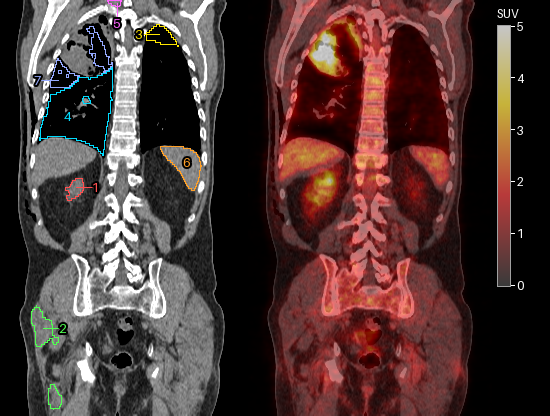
18F-FDG PET/CT, coronal view; CT on the left, PET fused with CT on the right.
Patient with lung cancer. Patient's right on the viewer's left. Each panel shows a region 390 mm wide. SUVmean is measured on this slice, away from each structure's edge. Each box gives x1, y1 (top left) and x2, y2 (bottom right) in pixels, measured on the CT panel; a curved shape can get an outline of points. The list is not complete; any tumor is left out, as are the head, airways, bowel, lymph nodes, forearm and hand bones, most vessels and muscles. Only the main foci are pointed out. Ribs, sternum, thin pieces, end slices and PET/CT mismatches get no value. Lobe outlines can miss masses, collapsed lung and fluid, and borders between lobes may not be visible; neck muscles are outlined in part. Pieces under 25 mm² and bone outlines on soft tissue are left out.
The plane lies in the back part of the trunk.
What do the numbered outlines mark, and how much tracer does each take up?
1: right kidney
2: right gluteus maximus, SUVmean 0.7
3: left upper lobe
4: right lower lobe, SUVmean 0.7
5: right deep back muscles
6: spleen, SUVmean 2.0
7: right upper lobe, SUVmean 0.7
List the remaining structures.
Liver: x1=32 y1=137 x2=96 y2=185; SUVmean 2.1
Left lower lobe: x1=139 y1=41 x2=200 y2=151; SUVmean 0.6
Right middle lobe: x1=50 y1=88 x2=63 y2=93
Left deep back muscles: x1=132 y1=225 x2=153 y2=259 and x1=132 y1=0 x2=145 y2=14; SUVmean 0.9
Left gluteus maximus: x1=165 y1=296 x2=211 y2=415; SUVmean 0.7
Left gluteus medius: x1=160 y1=262 x2=190 y2=325; SUVmean 0.8
Right gluteus medius: x1=40 y1=259 x2=75 y2=316; SUVmean 0.8
Left ilium: x1=149 y1=257 x2=165 y2=318; SUVmean 1.9
Left ischium: x1=151 y1=367 x2=157 y2=378
Left hip bone: x1=148 y1=345 x2=152 y2=355
Right ilium: x1=71 y1=253 x2=89 y2=316; SUVmean 1.8
Right hip bone: x1=76 y1=341 x2=94 y2=383; SUVmean 1.0
Sacrum: x1=86 y1=268 x2=154 y2=316 and x1=127 y1=274 x2=143 y2=282; SUVmean 1.8
Left scapula: outline 203,0 212,1 204,7 197,21 197,31 206,66 206,78 203,89 201,89 200,84 204,78 202,52 199,48 193,22 190,18 182,16 181,11 194,13; SUVmean 0.9
Right scapula: outline 48,0 68,1 58,13 42,43 34,67 34,83 29,85 27,77 31,52 45,18; SUVmean 1.1
Vertebrae (parts of 17 levels): x1=123 y1=0 x2=131 y2=6 and x1=105 y1=4 x2=136 y2=20 and x1=131 y1=17 x2=145 y2=29 and x1=116 y1=21 x2=124 y2=29 and x1=120 y1=30 x2=123 y2=44 and x1=133 y1=30 x2=138 y2=42 and x1=118 y1=47 x2=137 y2=61 and x1=117 y1=62 x2=136 y2=76 and x1=116 y1=75 x2=136 y2=89 and x1=114 y1=90 x2=135 y2=102 and x1=113 y1=105 x2=135 y2=119 and x1=111 y1=120 x2=135 y2=134 and x1=109 y1=135 x2=135 y2=151 and x1=107 y1=154 x2=135 y2=170 and x1=108 y1=172 x2=115 y2=185 and x1=127 y1=174 x2=138 y2=185 and x1=105 y1=193 x2=117 y2=211 and x1=123 y1=193 x2=138 y2=220 and outline 109,212 112,214 113,223 123,221 124,228 133,234 132,239 127,239 122,230 119,229 116,237 109,241 111,225 108,222 90,228 91,223 103,219 and x1=130 y1=212 x2=138 y2=222 and x1=104 y1=232 x2=108 y2=243 and x1=133 y1=234 x2=137 y2=241 and x1=107 y1=240 x2=133 y2=259 and x1=102 y1=253 x2=106 y2=263 and x1=108 y1=259 x2=117 y2=271 and x1=124 y1=259 x2=136 y2=273; SUVmean 2.0
Right ribs: outline 99,6 103,6 103,10 100,10 96,14 93,14 92,16 89,16 88,18 85,18 78,23 79,19 85,13 87,13 88,11 92,11 and x1=109 y1=19 x2=113 y2=23 and x1=114 y1=32 x2=118 y2=38 and x1=62 y1=36 x2=67 y2=42 and x1=116 y1=45 x2=119 y2=50 and x1=53 y1=51 x2=59 y2=59 and x1=46 y1=64 x2=52 y2=74 and x1=43 y1=81 x2=47 y2=89 and x1=42 y1=94 x2=47 y2=102 and x1=37 y1=109 x2=42 y2=119 and x1=31 y1=129 x2=37 y2=143 and x1=29 y1=154 x2=34 y2=166 and x1=31 y1=189 x2=35 y2=198 and x1=38 y1=219 x2=40 y2=224
Left ribs: outline 152,15 156,17 158,21 165,22 166,24 173,24 178,30 179,36 175,31 172,31 164,23 158,23 157,21 148,21 147,19 and x1=140 y1=30 x2=145 y2=36 and x1=183 y1=45 x2=189 y2=55 and x1=138 y1=45 x2=141 y2=51 and x1=188 y1=60 x2=194 y2=70 and x1=137 y1=60 x2=138 y2=65 and x1=193 y1=79 x2=196 y2=87 and x1=193 y1=92 x2=199 y2=102 and x1=198 y1=109 x2=204 y2=121 and x1=200 y1=127 x2=204 y2=140 and x1=202 y1=152 x2=206 y2=164 and x1=136 y1=156 x2=138 y2=164 and x1=198 y1=182 x2=203 y2=192 and x1=189 y1=214 x2=193 y2=222
On PET there is increased uptake at x1=79 y1=178 x2=83 y2=183, in or next to the right kidney (peak SUV 4.8 in this picture).
Increased uptake in the chest, right of the midline, next to the right upper lobe covers x1=61 y1=30 x2=89 y2=74 (peak above SUV 5, the top of the scale). There is a focus of increased uptake in the chest, right of the midline (peak SUV 3.2 in this picture), at x1=99 y1=22 x2=110 y2=44.